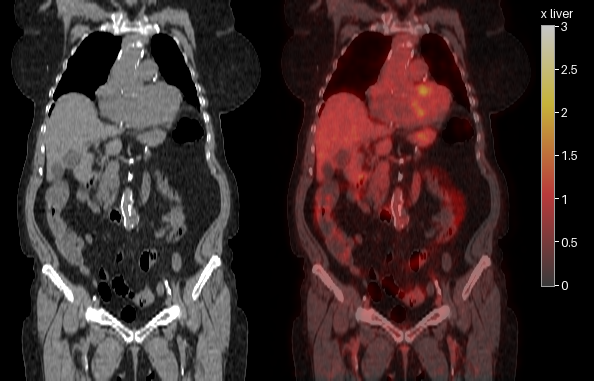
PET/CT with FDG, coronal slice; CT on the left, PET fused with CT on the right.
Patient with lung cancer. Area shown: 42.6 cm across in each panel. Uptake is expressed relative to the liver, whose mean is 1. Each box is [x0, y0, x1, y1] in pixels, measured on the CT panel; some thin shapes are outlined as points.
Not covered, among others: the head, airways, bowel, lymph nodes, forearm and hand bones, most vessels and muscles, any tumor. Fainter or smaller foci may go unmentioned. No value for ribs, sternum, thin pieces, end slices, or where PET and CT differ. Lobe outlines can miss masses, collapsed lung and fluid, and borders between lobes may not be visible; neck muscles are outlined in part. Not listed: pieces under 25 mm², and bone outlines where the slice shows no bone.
The plane lies in the middle of the trunk.
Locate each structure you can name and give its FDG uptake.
| Structure | Location | Uptake |
|---|---|---|
| gallbladder | [64, 150, 80, 168] and [51, 166, 63, 177] | about 0.5 x liver |
| liver | [45, 94, 121, 180] | here 1.0 times the whole liver's mean |
| middle lobe of the right lung | [53, 75, 106, 96] | about 0.3 x liver |
| upper lobe of the left lung | [151, 34, 198, 102] | about 0.2 x liver |
| upper lobe of the right lung | [64, 31, 120, 77] | about 0.2 x liver |
| pancreas | [97, 162, 118, 208] and [144, 150, 150, 158] | about 0.7 x liver |
| stomach with its contents | [137, 128, 165, 146] | about 1.1 x liver |
| heart muscle | outline 150,81 165,81 166,84 173,84 181,94 179,111 176,112 172,121 166,121 165,124 149,124 148,121 144,121 141,118 136,100 137,103 142,103 146,111 154,119 166,119 170,112 173,111 176,102 175,94 168,90 167,86 155,86 154,90 144,90 145,84 149,84 | about 1.0 x liver |
| right atrium | [97, 81, 132, 124] | about 0.8 x liver |
| left ventricle | [136, 87, 175, 118] | about 1.0 x liver |
| right ventricle | [128, 103, 148, 127] | about 0.8 x liver |
| aorta | [111, 44, 140, 93] and [121, 187, 139, 227] | about 0.8 x liver |
| left iliac artery | [165, 281, 170, 296] | - |
| right external iliac artery | [92, 294, 96, 299] | - |
| left external iliac or femoral vein | [165, 297, 170, 308] | - |
| right external iliac or femoral vein | [93, 300, 99, 308] | - |
| portal or splenic vein | [136, 156, 140, 158] | - |
| pulmonary artery | [138, 62, 155, 80] | about 0.8 x liver |
| left gluteus minimus | [203, 275, 216, 299] | - |
| right gluteus minimus | [48, 281, 55, 293] | - |
| left iliopsoas muscle | [172, 269, 202, 330] | about 0.3 x liver |
| right iliopsoas muscle | [63, 281, 89, 333] | about 0.4 x liver |
| left acetabulum and pubis | outline 171,306 178,306 179,314 176,315 176,318 168,321 167,324 157,324 156,327 152,327 143,337 141,343 137,343 135,339 136,331 141,331 149,322 156,319 160,312 163,312 164,309 170,309 | about 0.5 x liver |
| left iliac bone | outline 212,256 217,256 220,259 219,264 212,269 209,277 206,278 201,287 200,293 193,299 194,287 199,283 | about 0.5 x liver |
| right acetabulum and pubis | outline 89,306 92,309 104,309 105,312 112,315 113,319 120,322 124,328 128,328 132,334 132,339 129,340 129,343 110,324 89,321 86,318 | about 0.6 x liver |
| right iliac bone | outline 47,262 64,286 71,290 71,302 65,296 64,290 59,289 47,274 43,274 43,265 46,265 | about 0.5 x liver |
| left clavicle | [144, 19, 146, 24] | - |
| right clavicle | [112, 16, 121, 27] | - |
| sternum | [117, 19, 146, 33] | - |
| right ribs | [81, 34, 86, 40] and [71, 47, 74, 55] and [63, 59, 66, 68] and [56, 75, 60, 83] and [49, 87, 53, 96] and [46, 103, 50, 111] and [41, 125, 44, 133] and [41, 147, 43, 152] | - |
| left ribs | [174, 37, 178, 43] and [184, 56, 186, 61] and [190, 69, 193, 74] and [196, 84, 199, 90] and [199, 97, 203, 105] and [204, 112, 208, 121] and [207, 134, 209, 140] and [207, 153, 209, 158] | - |